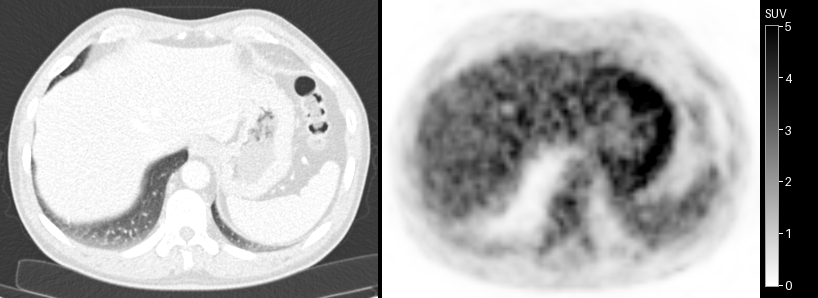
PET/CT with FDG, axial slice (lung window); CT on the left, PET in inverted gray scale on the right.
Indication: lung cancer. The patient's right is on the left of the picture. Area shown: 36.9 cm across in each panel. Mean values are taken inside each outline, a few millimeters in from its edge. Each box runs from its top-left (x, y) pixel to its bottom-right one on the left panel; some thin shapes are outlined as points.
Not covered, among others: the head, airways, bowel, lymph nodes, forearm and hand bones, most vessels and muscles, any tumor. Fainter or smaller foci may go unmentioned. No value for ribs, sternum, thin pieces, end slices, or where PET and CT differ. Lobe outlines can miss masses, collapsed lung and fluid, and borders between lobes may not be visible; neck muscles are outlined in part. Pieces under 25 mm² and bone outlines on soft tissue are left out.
Lower chest and upper abdomen.
| Structure | Location | Uptake |
|---|---|---|
| liver | (33, 42) to (245, 220) | mean SUV 3.1 |
| lower lobe of the left lung | outline (213, 202) (220, 220) (241, 238) (262, 245) (260, 250) (244, 249) (230, 243) (213, 220) | - |
| lower lobe of the right lung | outline (183, 148) (188, 157) (169, 174) (159, 217) (145, 238) (131, 246) (95, 247) (73, 240) (47, 217) (36, 198) (33, 181) (35, 192) (45, 206) (67, 224) (91, 224) (114, 218) (135, 203) (147, 168) and (30, 161) to (34, 173) | mean SUV 0.6 |
| middle lobe of the right lung | (53, 53) to (86, 81) | - |
| spleen | (226, 161) to (339, 244) | mean SUV 2.6 |
| stomach with its contents | (213, 73) to (294, 197) | mean SUV 4.2; in or next to it: peak above the display maximum of SUV 5 |
| aorta | (181, 161) to (209, 187) | mean SUV 2.7 |
| IVC | (146, 139) to (168, 158) | mean SUV 2.0 |
| left paraspinal muscles | (193, 250) to (251, 275) | mean SUV 0.8 |
| right paraspinal muscles | (126, 250) to (182, 274) | mean SUV 1.1 |
| vertebrae (parts of two levels) | (156, 190) to (217, 255) and (184, 251) to (192, 267) | mean SUV 3.0 |
| right ribs | (50, 57) to (70, 75) and (27, 98) to (37, 117) and (23, 144) to (29, 167) and (39, 214) to (68, 243) and outline (162, 225) (164, 232) (151, 247) (131, 257) (123, 255) (124, 251) (131, 250) (151, 238) | - |
| left ribs | (312, 64) to (334, 83) and (346, 110) to (354, 130) and (344, 158) to (354, 187) and (306, 222) to (329, 244) and (224, 246) to (255, 258) | - |